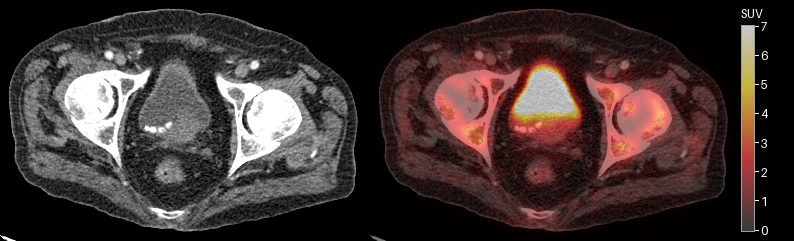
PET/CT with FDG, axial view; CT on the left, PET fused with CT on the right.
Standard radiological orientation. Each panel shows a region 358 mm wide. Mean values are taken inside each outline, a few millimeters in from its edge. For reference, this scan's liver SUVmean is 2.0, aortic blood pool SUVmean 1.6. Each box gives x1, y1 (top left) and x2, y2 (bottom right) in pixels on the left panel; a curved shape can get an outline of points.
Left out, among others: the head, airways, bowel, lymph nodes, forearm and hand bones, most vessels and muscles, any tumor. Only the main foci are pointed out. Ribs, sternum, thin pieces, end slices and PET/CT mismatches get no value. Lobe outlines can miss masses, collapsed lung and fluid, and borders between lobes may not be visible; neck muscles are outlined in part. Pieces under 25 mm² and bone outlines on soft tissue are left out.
The slice passes through the pelvis.
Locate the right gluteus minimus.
Outline 44,87 47,87 47,97 54,111 70,127 71,134 58,131 44,115 41,106.
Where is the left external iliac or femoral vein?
At x1=235 y1=63 x2=248 y2=77.
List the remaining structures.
Right external iliac or femoral vein: x1=114 y1=53 x2=125 y2=65
Coccyx or lowest sacrum: x1=152 y1=209 x2=184 y2=217
Left external iliac or femoral artery: x1=249 y1=61 x2=259 y2=69
Right gluteus medius: x1=23 y1=90 x2=54 y2=143; SUVmean 0.8
Left femur: x1=247 y1=89 x2=301 y2=142 and x1=310 y1=148 x2=316 y2=157; SUVmean 2.2
Right external iliac or femoral artery: x1=104 y1=50 x2=113 y2=59
Right femur: x1=64 y1=73 x2=113 y2=122; SUVmean 1.6
Left hip bone around the acetabulum: outline 217,75 231,83 250,83 262,89 256,99 252,97 245,103 242,119 248,130 251,127 279,143 270,152 241,163 233,172 229,169 237,154 237,121 234,106 221,94 215,82; SUVmean 2.5
Left gluteus medius: x1=305 y1=163 x2=313 y2=166
Right iliopsoas: x1=68 y1=50 x2=105 y2=69; SUVmean 0.9
Left iliopsoas: x1=269 y1=73 x2=307 y2=94; SUVmean 0.8
Left gluteus maximus: x1=206 y1=167 x2=331 y2=212; SUVmean 0.6
Right gluteus maximus: outline 34,149 53,153 63,160 83,164 114,178 140,201 142,211 120,205 82,183 40,174 31,165; SUVmean 0.6
Right hip bone around the acetabulum: outline 149,69 147,80 125,101 116,133 119,159 115,159 77,126 80,118 96,118 108,105 109,89 94,73 119,70 137,75; SUVmean 2.3
Urinary bladder: x1=140 y1=64 x2=209 y2=142; peak above SUV 7, the top of the scale
Increased uptake in or close to the urinary bladder lies at x1=143 y1=66 x2=208 y2=121; peak above SUV 7, the top of the scale.